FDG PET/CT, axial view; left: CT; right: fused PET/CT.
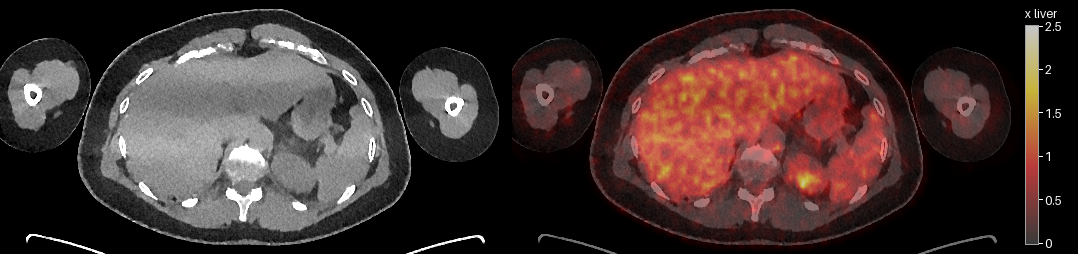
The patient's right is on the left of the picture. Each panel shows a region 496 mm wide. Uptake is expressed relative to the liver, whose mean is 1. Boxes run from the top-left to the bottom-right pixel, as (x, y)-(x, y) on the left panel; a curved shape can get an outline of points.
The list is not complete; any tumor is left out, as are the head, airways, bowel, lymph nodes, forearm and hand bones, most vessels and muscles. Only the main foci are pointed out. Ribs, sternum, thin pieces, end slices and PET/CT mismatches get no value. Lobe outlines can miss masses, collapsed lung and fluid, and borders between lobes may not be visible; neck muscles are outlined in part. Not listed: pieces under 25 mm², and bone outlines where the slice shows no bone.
Abdominal level.
Right adrenal: (219, 141)-(225, 157). Left kidney, (272, 152)-(315, 192), about 1.0 x liver. The liver is at (124, 53)-(332, 195), here 1.0 times the whole liver's mean. The spleen is at (313, 106)-(369, 200), about 0.8 x liver. Stomach with its contents (292, 84)-(337, 138): about 0.7 x liver. Aorta, (249, 126)-(272, 149), about 0.6 x liver. IVC at (218, 127)-(235, 138). Portal or splenic vein: (324, 135)-(337, 154). The left paraspinal muscles are at (249, 198)-(308, 229), about 0.2 x liver. Right paraspinal muscles, (183, 196)-(237, 224), about 0.2 x liver. Left humerus, (445, 96)-(464, 115), about 0.3 x liver. Right humerus, (23, 83)-(42, 105), about 0.2 x liver. Vertebrae (parts of two levels): (227, 147)-(264, 174) and (226, 187)-(235, 194) and (252, 187)-(261, 195) and outline (229, 193) (235, 193) (242, 198) (250, 195) (260, 196) (260, 198) (249, 202) (246, 218) (239, 220) (238, 202) (227, 197). Right ribs at (175, 53)-(191, 64) and (135, 70)-(151, 84) and (120, 99)-(128, 113) and (120, 137)-(125, 156) and (140, 182)-(157, 200) and (181, 199)-(197, 206). Left ribs at (311, 50)-(327, 64) and (343, 71)-(356, 84) and (361, 99)-(371, 116) and (369, 139)-(374, 161) and (337, 187)-(354, 203) and (292, 202)-(305, 209).